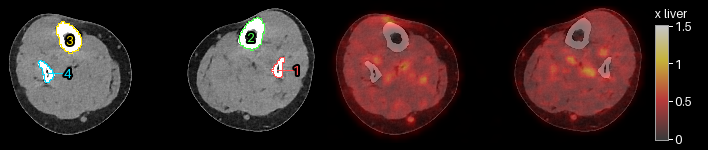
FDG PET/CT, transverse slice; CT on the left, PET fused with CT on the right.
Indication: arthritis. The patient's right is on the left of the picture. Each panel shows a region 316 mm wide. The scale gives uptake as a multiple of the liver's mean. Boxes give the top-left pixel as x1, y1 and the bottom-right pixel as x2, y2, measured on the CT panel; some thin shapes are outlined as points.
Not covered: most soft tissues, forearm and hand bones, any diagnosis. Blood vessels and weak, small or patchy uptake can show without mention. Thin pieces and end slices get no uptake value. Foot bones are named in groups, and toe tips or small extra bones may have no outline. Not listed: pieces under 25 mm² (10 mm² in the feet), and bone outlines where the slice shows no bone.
Lower legs.
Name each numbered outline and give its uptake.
1: left fibula
2: left tibia, mean uptake 0.1 times the liver's
3: right tibia, mean uptake 0.1 times the liver's
4: right fibula